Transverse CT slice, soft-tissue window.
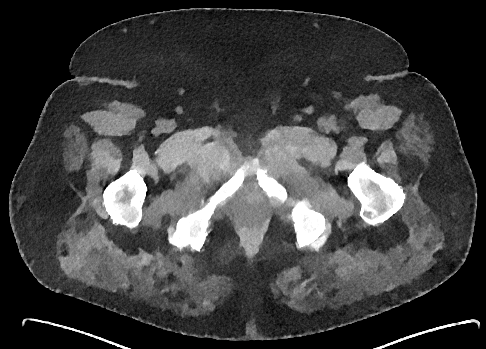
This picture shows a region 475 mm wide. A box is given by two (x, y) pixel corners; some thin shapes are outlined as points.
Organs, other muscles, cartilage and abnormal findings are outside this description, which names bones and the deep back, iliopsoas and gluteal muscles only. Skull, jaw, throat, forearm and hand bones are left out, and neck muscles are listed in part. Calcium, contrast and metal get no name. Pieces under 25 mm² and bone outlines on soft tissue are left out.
Pelvic level.
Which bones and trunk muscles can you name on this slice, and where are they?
Left inferior pubic (ischiopubic) ramus and ischium: outline (256, 167) (265, 171) (288, 193) (293, 205) (303, 205) (323, 216) (324, 229) (318, 246) (299, 246) (292, 213) (262, 189) (255, 175). Right inferior pubic (ischiopubic) ramus and ischium at outline (238, 171) (243, 173) (240, 184) (212, 211) (202, 246) (195, 250) (170, 243) (169, 237) (175, 232) (178, 221) (205, 207) (213, 194). Left femur at (348, 164)-(404, 224). The right femur is at (103, 170)-(146, 227). Left gluteus maximus at (278, 217)-(436, 308). Right gluteus maximus at (63, 228)-(224, 313). The left iliopsoas is at (345, 139)-(365, 162). Right iliopsoas at (132, 148)-(150, 170).